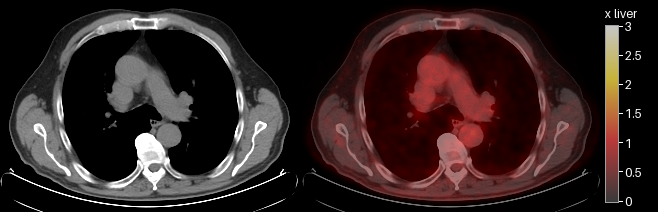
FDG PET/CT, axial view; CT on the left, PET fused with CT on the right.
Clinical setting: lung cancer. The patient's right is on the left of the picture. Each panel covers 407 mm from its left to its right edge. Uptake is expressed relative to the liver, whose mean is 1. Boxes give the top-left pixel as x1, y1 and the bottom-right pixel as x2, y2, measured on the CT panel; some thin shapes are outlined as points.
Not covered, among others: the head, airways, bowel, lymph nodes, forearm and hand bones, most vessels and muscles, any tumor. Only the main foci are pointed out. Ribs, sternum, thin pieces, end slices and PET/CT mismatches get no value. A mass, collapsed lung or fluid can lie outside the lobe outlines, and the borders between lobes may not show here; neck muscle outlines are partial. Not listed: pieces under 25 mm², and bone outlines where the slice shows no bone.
Thoracic level.
Left lower lobe, x1=169 y1=126 x2=228 y2=173, mean uptake 0.3 times the liver's. Right lower lobe at outline 144,120 148,122 149,128 147,131 139,133 134,138 133,144 136,153 136,161 133,170 119,179 109,180 101,178 107,176 120,164 127,150 132,145 133,137 139,122. Left upper lobe, x1=145 y1=30 x2=237 y2=146, mean uptake 0.2 times the liver's. Right upper lobe, x1=63 y1=31 x2=139 y2=177, mean uptake 0.3 times the liver's. Aorta, x1=116 y1=55 x2=147 y2=84 and x1=157 y1=123 x2=181 y2=147, mean uptake 0.9 times the liver's. Pulmonary artery x1=148 y1=73 x2=186 y2=119: mean uptake 0.8 times the liver's. The left deep back muscles are at x1=159 y1=177 x2=183 y2=190, mean uptake 0.4 times the liver's. Right deep back muscles x1=129 y1=179 x2=151 y2=192: mean uptake 0.4 times the liver's. The left scapula is at outline 259,121 263,122 266,125 254,136 253,148 251,152 233,174 234,168 245,158 252,147 252,137 255,131 255,125. Right scapula at outline 35,124 40,124 43,127 46,134 46,148 58,163 67,168 69,174 67,174 48,154 45,148 44,138 34,130. Sternum: x1=131 y1=18 x2=157 y2=28. The vertebrae (parts of two levels) are at outline 153,138 160,144 164,152 164,159 162,162 152,161 144,163 141,159 143,157 147,161 158,160 160,158 157,151 148,150 152,144 and x1=137 y1=139 x2=151 y2=157 and x1=143 y1=163 x2=164 y2=176 and x1=146 y1=174 x2=163 y2=185. Right ribs at x1=78 y1=29 x2=102 y2=46 and x1=57 y1=97 x2=63 y2=120 and x1=61 y1=132 x2=70 y2=150 and outline 137,161 139,161 142,167 139,174 131,182 121,187 113,186 113,182 126,178 135,170 and x1=74 y1=164 x2=93 y2=182. Left ribs at x1=200 y1=34 x2=229 y2=66 and x1=236 y1=91 x2=242 y2=109 and x1=235 y1=122 x2=242 y2=141 and outline 227,156 232,156 232,158 226,168 219,174 211,177 215,173 216,168 and x1=165 y1=158 x2=181 y2=177.